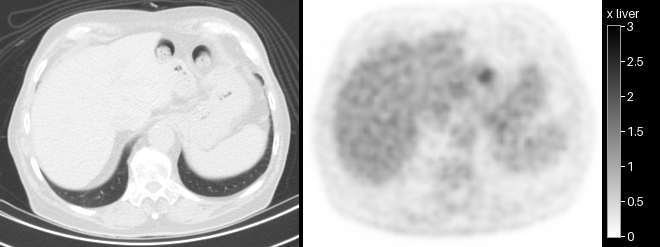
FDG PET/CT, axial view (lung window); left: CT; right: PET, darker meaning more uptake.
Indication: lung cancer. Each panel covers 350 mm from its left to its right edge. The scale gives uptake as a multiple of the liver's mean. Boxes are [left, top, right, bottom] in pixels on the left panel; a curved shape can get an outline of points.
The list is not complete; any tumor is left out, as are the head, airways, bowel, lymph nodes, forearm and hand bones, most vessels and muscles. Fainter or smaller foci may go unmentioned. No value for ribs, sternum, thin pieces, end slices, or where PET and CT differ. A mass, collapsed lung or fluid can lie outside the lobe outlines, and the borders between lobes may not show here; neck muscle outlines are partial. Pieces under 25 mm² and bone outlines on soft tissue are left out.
Lower chest and upper abdomen.
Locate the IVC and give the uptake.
At [111, 116, 133, 130]; about 0.7 x liver.
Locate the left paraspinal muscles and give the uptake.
At [160, 200, 208, 221]; about 0.4 x liver.
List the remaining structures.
Aorta: [149, 124, 174, 149]; about 0.9 x liver
Spleen: [190, 125, 264, 174]; about 0.8 x liver
Lower lobe of the right lung: outline 134,138 137,138 126,161 126,188 121,197 107,205 83,207 65,201 50,187 42,174 41,171 61,188 92,188 109,178 118,164 124,145; about 0.3 x liver
Stomach with its contents: [169, 72, 250, 148] and [164, 58, 195, 96]; about 1.0 x liver
Right ribs: [34, 61, 45, 81] and [24, 114, 29, 133] and [31, 159, 41, 180] and [123, 184, 134, 199] and [71, 206, 95, 215]
Vertebra: [130, 150, 177, 205]; about 0.8 x liver
Liver: [32, 31, 173, 187]; here 1.0 times the whole liver's mean
Right paraspinal muscles: [104, 202, 150, 225]; about 0.5 x liver
Left ribs: [247, 47, 258, 63] and [269, 93, 275, 110] and [273, 136, 278, 154] and [241, 181, 261, 197] and [170, 181, 198, 200]
Lower lobe of the left lung: outline 269,113 273,130 271,156 265,170 253,183 230,196 221,197 202,196 183,184 177,165 181,150 187,164 197,174 205,177 232,176 253,166 263,155 266,146 and [254, 74, 263, 84]; about 0.2 x liver